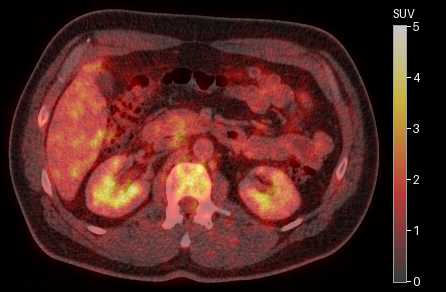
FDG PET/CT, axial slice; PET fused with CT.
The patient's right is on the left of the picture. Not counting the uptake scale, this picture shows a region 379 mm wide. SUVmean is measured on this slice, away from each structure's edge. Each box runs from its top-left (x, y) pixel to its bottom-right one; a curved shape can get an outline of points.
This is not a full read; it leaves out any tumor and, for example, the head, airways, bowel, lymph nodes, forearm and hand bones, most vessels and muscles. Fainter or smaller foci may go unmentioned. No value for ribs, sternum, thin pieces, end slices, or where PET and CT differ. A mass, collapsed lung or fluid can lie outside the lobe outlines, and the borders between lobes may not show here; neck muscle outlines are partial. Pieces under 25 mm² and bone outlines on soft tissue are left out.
Abdominal level.
On this slice:
- Gallbladder: (96, 70) to (112, 92)
- Left kidney: (238, 167) to (300, 218); SUVmean about 2.2, similar to the liver
- Right kidney: (86, 154) to (149, 217); SUVmean about 2.6, above the liver
- Liver: (47, 61) to (108, 200); SUVmean about 2.0
- Pancreas: (161, 108) to (202, 133); SUVmean about 2.0, similar to the liver
- Aorta: (193, 138) to (214, 160); SUVmean about 1.5, below the liver
- Inferior vena cava: (153, 138) to (177, 150)
- Left deep back muscles: (195, 216) to (269, 264); SUVmean about 0.8
- Right deep back muscles: (106, 219) to (178, 261); SUVmean about 0.7
- Left psoas: (213, 173) to (226, 200); SUVmean about 1.1
- Right psoas: (153, 174) to (163, 201)
- Vertebrae (parts of two levels): (163, 162) to (229, 227) and (172, 215) to (182, 224) and (195, 215) to (202, 223) and (181, 235) to (189, 244); SUVmean about 2.8
- Right ribs: (38, 105) to (48, 124) and (42, 170) to (51, 193) and (87, 227) to (105, 232)
- Left ribs: (336, 158) to (346, 177) and (283, 218) to (302, 229)
Increased uptake in or close to the right kidney lies at (129, 188) to (135, 193); peak over SUV 5, where the scale ends.